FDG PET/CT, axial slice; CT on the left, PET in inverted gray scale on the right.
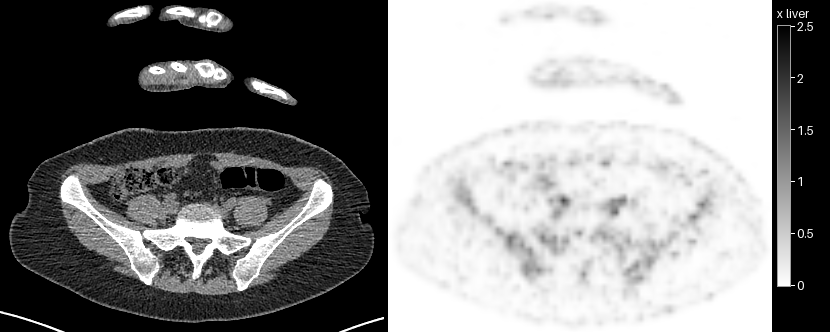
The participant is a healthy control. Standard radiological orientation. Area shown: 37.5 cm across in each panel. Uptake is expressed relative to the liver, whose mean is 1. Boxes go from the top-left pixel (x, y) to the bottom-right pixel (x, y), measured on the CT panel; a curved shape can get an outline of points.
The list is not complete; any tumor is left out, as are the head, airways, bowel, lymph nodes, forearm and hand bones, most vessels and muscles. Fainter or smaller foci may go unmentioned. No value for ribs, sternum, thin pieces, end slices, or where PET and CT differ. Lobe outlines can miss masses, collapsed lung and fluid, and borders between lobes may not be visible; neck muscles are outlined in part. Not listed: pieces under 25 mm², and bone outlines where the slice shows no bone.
The slice passes through the pelvis.
The left iliac artery is at (224, 198) to (236, 208). Right iliac artery at (164, 194) to (176, 202). Left iliac vein at (214, 204) to (228, 217). The right iliac vein is at (164, 201) to (177, 213). The left paraspinal muscles are at (200, 263) to (231, 293), about 0.1 x liver. Right paraspinal muscles (158, 260) to (189, 291): about 0.1 x liver. Right gluteus maximus at (113, 266) to (129, 274). Left gluteus medius, outline (323, 210) (330, 212) (330, 222) (322, 237) (296, 259) (277, 270) (267, 271) (264, 266) (275, 250) (295, 230), about 0.2 x liver. Right gluteus medius outline (64, 206) (79, 210) (116, 241) (125, 252) (125, 262) (87, 246) (67, 223): about 0.2 x liver. The left psoas muscle is at (234, 197) to (266, 225), about 0.2 x liver. Left iliacus muscle outline (306, 190) (310, 192) (308, 200) (296, 217) (274, 231) (257, 233) (258, 227) (276, 217): about 0.2 x liver. Right iliopsoas muscle (89, 195) to (163, 226): about 0.2 x liver. Left iliac bone, outline (320, 178) (330, 186) (331, 202) (320, 213) (292, 229) (265, 258) (257, 276) (246, 288) (238, 290) (234, 277) (237, 261) (249, 253) (258, 238) (279, 232) (296, 218) (306, 206) (315, 181), about 0.6 x liver. Right iliac bone outline (69, 175) (76, 175) (86, 200) (107, 220) (139, 232) (143, 246) (156, 257) (159, 266) (151, 282) (140, 279) (123, 247) (105, 229) (79, 208) (61, 199) (61, 186): about 0.7 x liver. Sacrum, outline (183, 217) (190, 221) (219, 218) (229, 234) (251, 240) (233, 253) (226, 254) (214, 248) (200, 267) (200, 273) (194, 277) (194, 263) (182, 245) (163, 249) (143, 234) (144, 230) (169, 229), about 0.6 x liver.